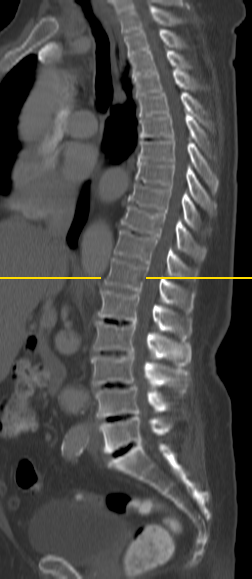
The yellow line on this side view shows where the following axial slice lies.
The slice is at T12.
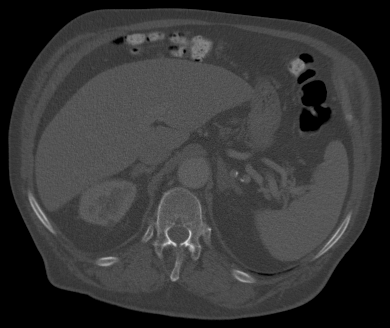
Axial CT, bone window.
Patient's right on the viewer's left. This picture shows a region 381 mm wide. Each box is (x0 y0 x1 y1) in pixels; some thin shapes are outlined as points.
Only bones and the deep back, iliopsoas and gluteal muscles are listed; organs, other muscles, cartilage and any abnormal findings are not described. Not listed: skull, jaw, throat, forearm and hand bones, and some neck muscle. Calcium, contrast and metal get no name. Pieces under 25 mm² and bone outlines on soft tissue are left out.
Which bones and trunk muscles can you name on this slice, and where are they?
| Structure | Location |
|---|---|
| part of T11 | (171 252 183 280) |
| T12 vertebra | (154 187 205 260) |
| left deep back muscles | (183 257 246 302) |
| right deep back muscles | (100 249 166 289) |
| right ribs | (29 193 56 234) and (143 225 153 240) and (96 257 117 265) |
| left ribs | (346 115 351 120) and (311 213 350 260) and (204 230 209 240) and (232 270 254 282) |